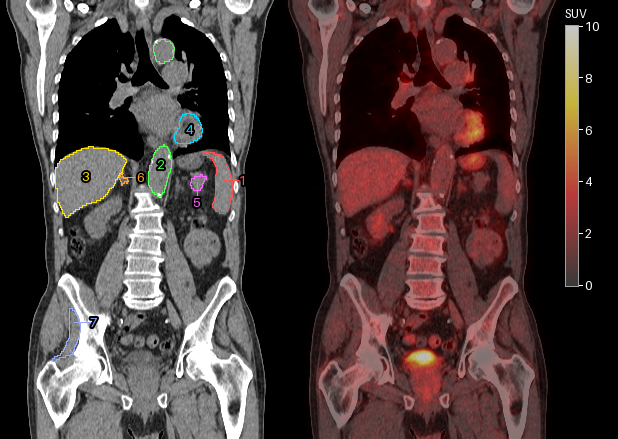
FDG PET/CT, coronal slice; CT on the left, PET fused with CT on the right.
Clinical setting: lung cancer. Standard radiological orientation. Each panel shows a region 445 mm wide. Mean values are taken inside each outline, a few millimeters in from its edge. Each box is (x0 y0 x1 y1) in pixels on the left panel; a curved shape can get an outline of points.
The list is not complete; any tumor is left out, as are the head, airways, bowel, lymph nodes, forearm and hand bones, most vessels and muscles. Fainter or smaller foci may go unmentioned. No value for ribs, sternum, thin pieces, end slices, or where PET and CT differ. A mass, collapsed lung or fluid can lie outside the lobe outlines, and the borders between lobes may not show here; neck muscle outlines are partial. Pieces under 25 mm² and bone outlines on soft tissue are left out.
The plane lies in the middle of the trunk.
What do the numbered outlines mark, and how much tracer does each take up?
1: spleen, SUVmean 1.7
2: aorta, SUVmean 1.9
3: liver, SUVmean 2.6
4: myocardium, SUVmean 4.8
5: pancreas, SUVmean 1.5
6: right adrenal gland
7: right gluteus minimus, SUVmean 1.1
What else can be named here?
Left adrenal gland: (175 178 181 192)
Urinary bladder: (125 351 152 365); peak above SUV 10, the top of the scale
Right kidney: (84 195 121 237); SUVmean 2.4
Left lower lobe: (173 116 229 157); SUVmean 0.5
Right lower lobe: (55 99 142 164); SUVmean 0.5
Right middle lobe: (87 98 109 106)
Left upper lobe: (162 15 227 123); SUVmean 0.5
Right upper lobe: (57 19 133 102); SUVmean 0.5
Stomach: (177 154 201 168); SUVmean 3.9
Left atrium: (134 98 178 130); SUVmean 1.9
Left iliac vein: (166 302 179 327); SUVmean 1.8
Portal and splenic vein: (191 173 200 177)
Pulmonary artery: (163 62 182 85) and (119 88 134 97); SUVmean 1.9
Left gluteus medius: (228 296 246 346); SUVmean 1.1
Right gluteus medius: (40 289 68 363); SUVmean 1.1
Left gluteus minimus: (214 306 230 352); SUVmean 1.1
Left iliopsoas: outline 169,225 178,250 190,274 193,297 201,298 208,287 212,283 216,283 215,294 211,301 197,318 189,324 185,322 179,304 172,294 165,277 165,242 169,234; SUVmean 1.1
Right iliopsoas: (81 221 127 312); SUVmean 1.1
Left ilium and acetabulum: outline 224,276 228,276 233,281 235,290 218,308 214,317 211,337 209,338 211,352 196,352 188,359 183,359 181,364 182,374 177,376 177,360 179,359 185,330 212,301 219,281; SUVmean 1.5
Left inferior pubic (ischiopubic) ramus: (157 392 166 408); SUVmean 1.5
Right ilium and acetabulum: outline 66,272 76,281 79,295 86,309 94,315 101,313 104,317 105,325 101,340 103,341 103,348 111,371 110,384 109,382 98,382 101,371 104,370 101,365 99,367 92,359 78,357 75,354 81,331 80,319 69,296 57,284 62,274; SUVmean 1.4
Right inferior pubic (ischiopubic) ramus: (121 394 131 408); SUVmean 1.6
Sacrum: (125 298 161 309); SUVmean 2.2
Left clavicle: (190 0 198 8)
Right clavicle: (78 4 87 12)
Left femur: (186 349 251 438); SUVmean 0.8
Right femur: (36 355 100 427); SUVmean 1.1
Left humerus: (224 0 252 14); SUVmean 0.6
Right humerus: (26 0 56 20); SUVmean 0.4
Right scapula: outline 54,13 53,27 45,43 43,110 41,113 38,110 37,98 37,73 41,49 36,21 52,17 and (64 0 72 10); SUVmean 1.2
Vertebrae (parts of six levels): (134 0 147 7) and (132 193 158 211) and (134 212 162 232) and (128 235 161 254) and (125 255 162 275) and (124 278 162 297); SUVmean 2.4
Right ribs: (95 17 106 25) and (73 38 80 44) and (59 56 65 63) and (55 73 60 83) and (52 94 56 104) and (52 113 58 123) and (52 131 58 142) and (51 148 54 160) and (50 173 54 185) and (54 203 58 211) and (59 229 61 234)
Left ribs: (181 19 192 25) and (205 34 214 42) and (219 53 225 61) and (224 71 230 80) and (227 90 232 100) and (228 109 233 121) and (228 129 232 142) and (231 152 235 166) and (234 180 237 192) and (229 210 234 220)
Focal uptake in the chest, left of the midline, next to the left upper lobe and the pulmonary artery, at (185 73 189 82): peak SUV 4.4 in this picture. Focal uptake in the chest, right of the midline, at (121 81 125 85): peak SUV 3.9 in this picture.